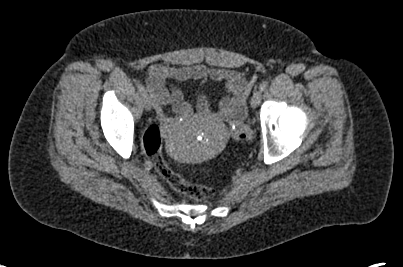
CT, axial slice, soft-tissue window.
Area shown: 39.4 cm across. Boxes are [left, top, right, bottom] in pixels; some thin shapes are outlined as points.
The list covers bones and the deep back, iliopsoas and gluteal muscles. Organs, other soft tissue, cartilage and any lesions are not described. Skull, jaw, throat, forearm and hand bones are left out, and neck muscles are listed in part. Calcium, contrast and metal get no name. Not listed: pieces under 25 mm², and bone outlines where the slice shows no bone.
Pelvis.
The left ilium and acetabulum are at [261, 100, 303, 164]. Right ilium: [100, 91, 133, 158]. The sacrum is at [153, 200, 207, 227] and [211, 206, 227, 215]. The left femur is at [280, 106, 307, 136]. Left gluteus maximus: outline 348,149 352,154 352,175 340,187 296,196 246,221 231,221 231,214 239,206 271,183 291,174 329,168. The right gluteus maximus is at outline 53,151 67,162 120,183 140,196 152,208 156,218 144,221 74,189 53,167. Left gluteus medius at [311, 100, 343, 165]. The right gluteus medius is at [53, 74, 115, 170]. The left gluteus minimus is at outline 313,89 317,89 323,100 326,125 309,152 291,158 310,135 318,119. Right gluteus minimus: [82, 80, 109, 148]. The left iliopsoas is at [267, 76, 295, 99]. Right iliopsoas: [110, 68, 140, 113].